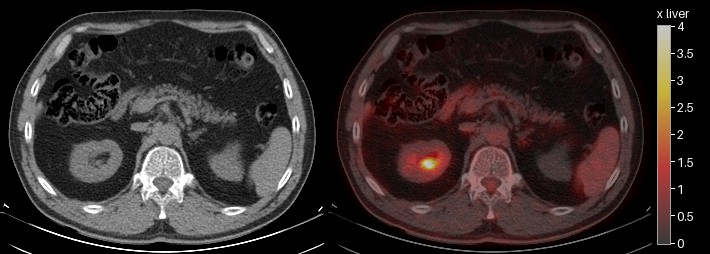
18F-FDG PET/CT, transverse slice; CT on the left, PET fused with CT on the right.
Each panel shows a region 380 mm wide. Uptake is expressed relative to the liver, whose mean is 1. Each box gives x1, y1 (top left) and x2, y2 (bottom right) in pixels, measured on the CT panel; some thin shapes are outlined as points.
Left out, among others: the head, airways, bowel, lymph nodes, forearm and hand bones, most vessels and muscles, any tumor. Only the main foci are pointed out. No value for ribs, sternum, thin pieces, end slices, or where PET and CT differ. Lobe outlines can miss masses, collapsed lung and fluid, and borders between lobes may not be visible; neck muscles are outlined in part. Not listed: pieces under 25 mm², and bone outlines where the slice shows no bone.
The slice passes through the abdomen.
The left adrenal gland is at x1=188 y1=129 x2=201 y2=140. Left kidney: x1=210 y1=145 x2=242 y2=181. Right kidney, x1=70 y1=140 x2=122 y2=182, mean uptake 1.0 times the liver's. Liver: x1=34 y1=102 x2=42 y2=117. The pancreas is at outline 162,84 170,84 178,90 181,88 188,91 190,95 200,96 215,109 233,114 236,121 203,121 189,115 187,109 180,107 173,99 146,98 138,102 138,112 132,109 139,93 146,93 150,88, mean uptake 0.3 times the liver's. Spleen x1=249 y1=127 x2=291 y2=196: mean uptake 0.6 times the liver's. The aorta is at x1=155 y1=124 x2=178 y2=144, mean uptake 0.6 times the liver's. Inferior vena cava: x1=130 y1=123 x2=146 y2=131. Portal and splenic vein: x1=138 y1=99 x2=160 y2=112 and x1=180 y1=108 x2=191 y2=123. Left deep back muscles x1=169 y1=198 x2=224 y2=231: mean uptake 0.2 times the liver's. Right deep back muscles, x1=94 y1=197 x2=155 y2=229, mean uptake 0.3 times the liver's. The vertebrae (parts of two levels) are at x1=141 y1=147 x2=184 y2=201 and x1=155 y1=196 x2=165 y2=218, mean uptake 0.5 times the liver's. Right ribs: x1=31 y1=80 x2=38 y2=95 and x1=25 y1=122 x2=30 y2=139 and x1=135 y1=176 x2=139 y2=183 and x1=38 y1=177 x2=54 y2=194 and x1=83 y1=206 x2=101 y2=212. Left ribs at x1=284 y1=80 x2=291 y2=97 and x1=293 y1=117 x2=298 y2=131 and x1=278 y1=169 x2=291 y2=188 and x1=223 y1=207 x2=245 y2=214.
On PET there is increased uptake at x1=92 y1=157 x2=109 y2=169, in or next to the right kidney (peak above 4 times the liver's mean, the top of the scale).